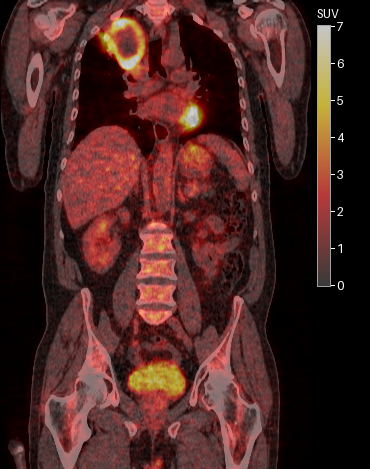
18F-FDG PET/CT, coronal slice; fused image.
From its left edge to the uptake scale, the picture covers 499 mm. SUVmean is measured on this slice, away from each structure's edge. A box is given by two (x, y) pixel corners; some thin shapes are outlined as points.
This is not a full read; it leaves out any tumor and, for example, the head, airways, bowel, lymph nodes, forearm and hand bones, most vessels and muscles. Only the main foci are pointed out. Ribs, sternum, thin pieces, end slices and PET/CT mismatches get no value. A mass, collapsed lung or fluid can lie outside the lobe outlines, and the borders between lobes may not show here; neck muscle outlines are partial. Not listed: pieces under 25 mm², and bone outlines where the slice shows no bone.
The plane lies in the middle of the trunk.
Left adrenal gland: (178, 188)-(187, 202). The right adrenal gland is at (129, 180)-(138, 194). Urinary bladder, (128, 370)-(184, 399), peak SUV 6.0 in this picture. Right kidney (82, 214)-(120, 273) and (116, 206)-(129, 220): SUVmean about 2.3, above the liver. Liver (62, 126)-(140, 228): SUVmean about 1.9. Left lower lobe (180, 113)-(242, 151): SUVmean about 0.4, well below the liver. Right lower lobe (74, 103)-(154, 155): SUVmean about 0.7, well below the liver. The right middle lobe is at (80, 86)-(130, 110), SUVmean about 0.5, well below the liver. The left upper lobe is at (179, 17)-(239, 117), SUVmean about 0.5, well below the liver. Right upper lobe (80, 36)-(125, 89): SUVmean about 0.4, well below the liver. Pancreas, (190, 186)-(215, 198), SUVmean about 0.8, below the liver. Spleen outline (200, 135) (215, 135) (234, 150) (248, 174) (248, 185) (245, 188) (236, 187) (235, 176) (229, 172) (224, 164) (219, 162) (214, 152) (204, 142) (197, 140): SUVmean about 1.4, below the liver. The stomach is at (177, 146)-(211, 177), SUVmean about 2.5; in or next to it: peak SUV 4.7 in this picture. The left atrium is at (144, 94)-(182, 119), SUVmean about 1.7, similar to the liver. Aorta, (153, 143)-(172, 211) and (163, 49)-(184, 65), SUVmean about 1.8, similar to the liver. The left iliac vein is at outline (171, 315) (178, 319) (182, 329) (189, 336) (190, 350) (185, 348) (182, 338) (168, 324) (167, 319), SUVmean about 1.4, below the liver. Portal and splenic vein, (183, 184)-(196, 196), SUVmean about 1.5, below the liver. The pulmonary artery is at (129, 81)-(157, 95) and (171, 71)-(187, 83), SUVmean about 1.3, below the liver. The left gluteus medius is at (239, 308)-(267, 397), SUVmean about 0.9. Right gluteus medius (43, 295)-(81, 397): SUVmean about 0.8. Left gluteus minimus (230, 332)-(250, 397): SUVmean about 0.9. The right gluteus minimus is at outline (82, 328) (86, 332) (87, 348) (81, 367) (68, 384) (61, 391) (55, 393) (57, 386) (63, 380) (75, 357), SUVmean about 0.8. Left psoas, (174, 240)-(199, 333), SUVmean about 0.9. The left iliopsoas is at (195, 315)-(231, 359), SUVmean about 0.9. The right psoas is at (113, 251)-(138, 322), SUVmean about 0.8. The right iliopsoas is at (92, 315)-(116, 350), SUVmean about 0.8. Left ilium and acetabulum, outline (235, 296) (240, 296) (242, 303) (231, 340) (229, 341) (229, 372) (232, 375) (232, 382) (225, 382) (216, 378) (212, 382) (200, 385) (196, 388) (196, 402) (192, 406) (190, 404) (190, 394) (197, 370) (205, 358) (213, 352) (227, 335) (232, 325) (233, 298), SUVmean about 1.6. Left inferior pubic (ischiopubic) ramus (168, 420)-(179, 438): SUVmean about 1.5. Right ilium and acetabulum outline (83, 287) (86, 287) (89, 293) (88, 316) (93, 333) (102, 343) (109, 356) (109, 363) (111, 364) (114, 384) (118, 394) (118, 402) (115, 406) (103, 404) (110, 393) (109, 387) (106, 389) (93, 378) (82, 378) (79, 374) (86, 357) (89, 340) (82, 307) (82, 295) (80, 294) (80, 289): SUVmean about 1.6. Right inferior pubic (ischiopubic) ramus: (124, 420)-(135, 436). Left clavicle at (233, 0)-(257, 5). Left femur (202, 377)-(260, 468): SUVmean about 1.1. Right femur, (44, 375)-(106, 468), SUVmean about 1.0. Left humerus (254, 8)-(285, 87): SUVmean about 0.9. Right humerus, (26, 53)-(42, 106) and (34, 13)-(48, 31), SUVmean about 0.9. The left scapula is at (238, 4)-(251, 18) and (267, 0)-(283, 10) and (250, 15)-(256, 37), SUVmean about 1.2. Right scapula (44, 4)-(74, 40) and (27, 0)-(45, 8): SUVmean about 1.2. Vertebrae (parts of 8 levels) (148, 0)-(166, 3) and (145, 4)-(167, 18) and (155, 21)-(158, 23) and (147, 221)-(165, 228) and (140, 234)-(173, 252) and (136, 259)-(176, 279) and (136, 283)-(174, 305) and (139, 310)-(170, 324): SUVmean about 2.9. The right ribs are at (138, 6)-(143, 12) and (110, 9)-(121, 20) and (91, 26)-(98, 33) and (80, 41)-(85, 46) and (75, 53)-(81, 61) and (74, 69)-(79, 80) and (72, 90)-(76, 100) and (71, 109)-(76, 121) and (68, 131)-(72, 142) and (61, 158)-(64, 168) and (57, 189)-(60, 200) and (60, 231)-(62, 237). The left ribs are at (169, 6)-(172, 12) and (193, 15)-(201, 23) and (214, 30)-(221, 37) and (228, 43)-(234, 52) and (235, 58)-(240, 68) and (238, 77)-(243, 87) and (240, 99)-(245, 108) and (242, 118)-(246, 130) and (243, 139)-(248, 149) and (249, 161)-(252, 172) and (252, 189)-(256, 200) and (253, 231)-(256, 237).
On PET there is increased uptake at (102, 223)-(103, 226), in or next to the right kidney (peak SUV 4.2 in this picture).
Increased uptake in the chest, right of the midline, next to the right upper lobe covers (96, 17)-(147, 76) (peak over SUV 7, where the scale ends).